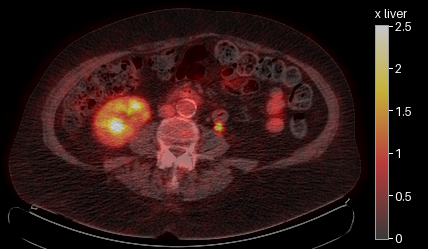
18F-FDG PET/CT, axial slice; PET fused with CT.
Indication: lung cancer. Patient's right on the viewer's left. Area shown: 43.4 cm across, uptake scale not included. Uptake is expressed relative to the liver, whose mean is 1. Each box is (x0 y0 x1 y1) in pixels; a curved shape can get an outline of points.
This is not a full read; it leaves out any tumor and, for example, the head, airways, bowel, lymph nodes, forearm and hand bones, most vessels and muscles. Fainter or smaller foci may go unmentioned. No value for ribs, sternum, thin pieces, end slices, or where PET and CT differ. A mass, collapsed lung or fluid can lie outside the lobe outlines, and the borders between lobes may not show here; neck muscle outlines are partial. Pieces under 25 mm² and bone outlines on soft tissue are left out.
The slice passes through the abdomen.
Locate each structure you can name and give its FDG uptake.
The right kidney is at (94 96 148 146), mean uptake 1.4 times the liver's. Aorta (176 98 196 115): mean uptake 0.8 times the liver's. Inferior vena cava at (158 105 174 117). Left deep back muscles, (180 165 229 199), mean uptake 0.3 times the liver's. Right deep back muscles (119 164 168 197): mean uptake 0.3 times the liver's. The left psoas is at (201 129 226 155), mean uptake 0.2 times the liver's. Right psoas, (129 124 155 152), mean uptake 0.4 times the liver's. Vertebrae (parts of two levels), (155 117 211 169) and (164 156 173 166) and (178 159 187 166) and (172 177 177 186), mean uptake 0.6 times the liver's.
On PET there is increased uptake at (110 120 123 132) and (132 102 138 108), in or next to the right kidney (brightest of these: peak over 2.5 x liver, where the scale ends).